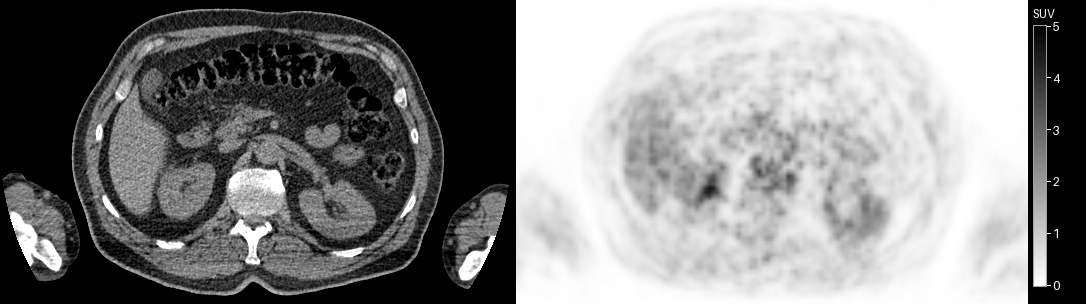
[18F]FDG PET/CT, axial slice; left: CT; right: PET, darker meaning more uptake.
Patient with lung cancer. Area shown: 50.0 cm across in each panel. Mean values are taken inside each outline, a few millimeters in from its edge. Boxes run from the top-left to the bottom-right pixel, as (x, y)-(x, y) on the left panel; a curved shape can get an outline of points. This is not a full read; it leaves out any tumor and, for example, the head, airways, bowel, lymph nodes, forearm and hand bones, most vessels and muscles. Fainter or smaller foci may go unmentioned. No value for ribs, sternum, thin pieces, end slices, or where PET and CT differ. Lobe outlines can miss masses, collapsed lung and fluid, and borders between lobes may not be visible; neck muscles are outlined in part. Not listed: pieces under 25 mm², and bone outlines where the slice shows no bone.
Abdomen.
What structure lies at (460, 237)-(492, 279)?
Left humerus, SUVmean 0.3.
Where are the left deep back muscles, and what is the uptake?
At (261, 233)-(330, 276); SUVmean 0.8.
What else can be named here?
Gallbladder: (141, 69)-(162, 105); SUVmean 0.9
Right kidney: (157, 163)-(214, 219); SUVmean 2.2
Right humerus: outline (13, 212) (30, 225) (38, 237) (50, 241) (60, 258) (57, 269) (21, 248) (10, 217); SUVmean 0.8
Left ribs: (394, 89)-(405, 106) and (411, 129)-(417, 142) and (401, 195)-(414, 215) and (334, 247)-(364, 256)
Right deep back muscles: (164, 233)-(243, 274); SUVmean 0.9
Right ribs: (117, 92)-(122, 99) and (97, 124)-(102, 139) and (103, 195)-(117, 215) and (157, 240)-(182, 248)
Left psoas: (283, 207)-(287, 215)
Aorta: (255, 140)-(280, 163); SUVmean 1.9
Inferior vena cava: (218, 140)-(242, 151)
Pancreas: (215, 104)-(253, 139); SUVmean 1.7
Liver: (109, 89)-(166, 214); SUVmean 1.8
Right psoas: (220, 204)-(225, 214)
Left kidney: (298, 180)-(374, 239); SUVmean 1.9
Vertebrae (parts of two levels): (229, 169)-(283, 192) and (229, 220)-(242, 234) and (266, 223)-(271, 231) and (240, 226)-(267, 263); SUVmean 2.4
On PET there is increased uptake at (188, 186)-(198, 194), in or next to the right kidney (peak SUV 4.7 in this picture).